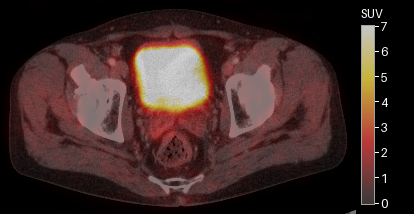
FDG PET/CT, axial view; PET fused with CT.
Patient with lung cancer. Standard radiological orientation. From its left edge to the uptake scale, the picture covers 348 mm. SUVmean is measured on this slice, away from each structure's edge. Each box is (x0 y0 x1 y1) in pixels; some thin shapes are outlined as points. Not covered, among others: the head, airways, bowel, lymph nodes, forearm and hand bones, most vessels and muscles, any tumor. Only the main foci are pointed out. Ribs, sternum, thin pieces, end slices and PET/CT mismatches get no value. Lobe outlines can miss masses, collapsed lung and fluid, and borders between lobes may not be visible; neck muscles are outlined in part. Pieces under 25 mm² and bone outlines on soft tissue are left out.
The slice passes through the pelvis.
Urinary bladder (136 40 205 109): peak above SUV 7, the top of the scale. Left external iliac or femoral artery at (232 56 239 63). Right external iliac or femoral artery at (107 58 114 64). Left external iliac or femoral vein: (223 59 232 74). Right external iliac or femoral vein at (115 61 128 75). Left gluteus maximus, outline 320,130 328,133 328,143 316,157 269,164 222,188 210,189 203,185 213,170 233,159 269,145 306,138, SUVmean 0.6. Right gluteus maximus outline 33,139 105,153 142,175 151,184 152,191 141,194 91,172 41,163 30,151: SUVmean 0.7. The left gluteus medius is at (286 64 325 137), SUVmean 0.8. The right gluteus medius is at (19 69 54 140), SUVmean 0.9. The left gluteus minimus is at (266 62 299 129), SUVmean 0.8. Right gluteus minimus, outline 55,69 66,109 86,132 72,131 63,126 50,108 50,79, SUVmean 1.1. The left iliopsoas is at (236 41 280 72), SUVmean 0.8. Right iliopsoas (67 47 112 77): SUVmean 0.8. The left ilium and acetabulum are at (226 65 274 137), SUVmean 0.5. Right ilium and acetabulum (70 65 125 141): SUVmean 0.5. The coccyx or lowest sacrum is at (149 175 202 191).